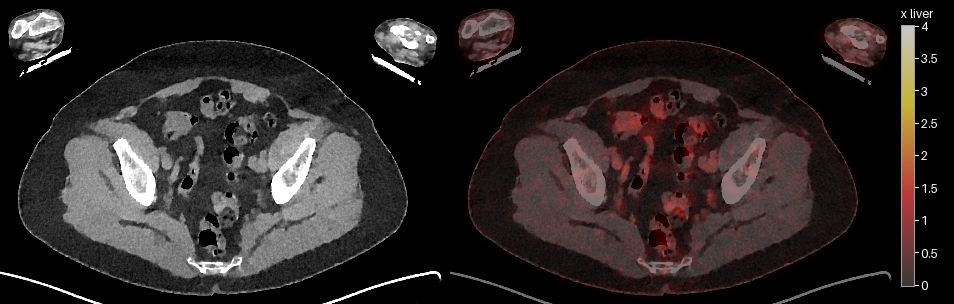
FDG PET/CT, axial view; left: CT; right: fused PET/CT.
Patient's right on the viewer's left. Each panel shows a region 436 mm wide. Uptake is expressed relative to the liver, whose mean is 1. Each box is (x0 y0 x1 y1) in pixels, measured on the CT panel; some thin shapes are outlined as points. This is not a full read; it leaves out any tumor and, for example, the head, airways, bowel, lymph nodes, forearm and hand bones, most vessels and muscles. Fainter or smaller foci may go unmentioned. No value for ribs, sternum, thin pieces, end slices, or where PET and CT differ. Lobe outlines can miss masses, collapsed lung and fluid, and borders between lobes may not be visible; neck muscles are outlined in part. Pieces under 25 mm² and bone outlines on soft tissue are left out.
The slice passes through the pelvis.
Outlined structures:
Left external iliac artery: (260 150 265 158)
Right external iliac artery: (158 147 165 155)
Left external iliac vein: (255 159 267 172)
Right external iliac vein: (161 154 171 169)
Left gluteus maximus: outline 351,204 356,205 357,216 344,232 298,250 265,269 256,272 245,269 258,245 274,231; mean uptake 0.2 times the liver's
Right gluteus maximus: outline 69,196 82,200 120,224 145,228 167,237 187,264 187,272 172,272 150,258 98,240 78,229 68,215; mean uptake 0.2 times the liver's
Left gluteus medius: (288 140 354 218); mean uptake 0.2 times the liver's
Right gluteus medius: (68 145 114 210); mean uptake 0.2 times the liver's
Left gluteus minimus: outline 328,140 337,142 333,156 307,192 300,195 298,190 314,164 318,148; mean uptake 0.2 times the liver's
Right gluteus minimus: outline 95,142 102,142 107,147 131,199 115,192 98,166; mean uptake 0.3 times the liver's
Left iliopsoas: (266 120 317 169); mean uptake 0.2 times the liver's
Right iliopsoas: (104 124 159 169); mean uptake 0.3 times the liver's
Left ilium: (271 137 314 204); mean uptake 0.3 times the liver's
Right ilium: (114 139 154 206); mean uptake 0.3 times the liver's
Sacrum: (188 257 240 272)